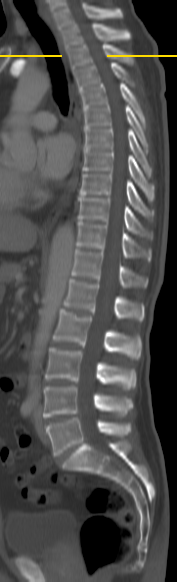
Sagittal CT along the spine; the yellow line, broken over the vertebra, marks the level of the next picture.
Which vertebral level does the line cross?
Level: T3.
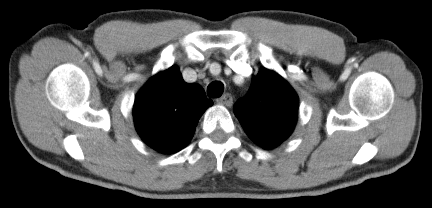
CT, axial slice, soft-tissue window.
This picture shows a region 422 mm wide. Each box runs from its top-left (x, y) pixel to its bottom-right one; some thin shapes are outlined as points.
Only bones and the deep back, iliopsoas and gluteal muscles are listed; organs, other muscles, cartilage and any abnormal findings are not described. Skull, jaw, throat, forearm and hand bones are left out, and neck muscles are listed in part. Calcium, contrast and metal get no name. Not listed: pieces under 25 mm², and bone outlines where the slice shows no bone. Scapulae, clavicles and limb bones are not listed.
The T3 vertebra is at (204, 105) to (233, 132) and outline (201, 141) (210, 141) (213, 144) (238, 141) (240, 144) (224, 153) (219, 171) (216, 155) (207, 147) (199, 146). Part of T4 at (241, 151) to (250, 160) and (190, 153) to (200, 163) and (228, 138) to (236, 141). The left 1st rib is at outline (262, 45) (270, 51) (273, 60) (283, 68) (285, 77) (273, 67) (267, 67) (262, 63). Left 2nd rib: (300, 103) to (310, 123). The left 3rd rib is at (287, 139) to (300, 150). Left 4th rib: (256, 150) to (266, 157). Right 1st rib at (153, 47) to (173, 72). The right 2nd rib is at (122, 95) to (133, 116). The right 3rd rib is at (133, 139) to (146, 153). Right 4th rib at (161, 142) to (193, 164). Sternum: (187, 31) to (243, 50). Left deep back muscles at (225, 153) to (255, 174). Right deep back muscles: (188, 151) to (215, 174).